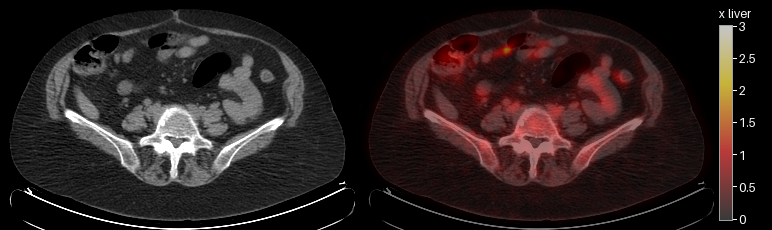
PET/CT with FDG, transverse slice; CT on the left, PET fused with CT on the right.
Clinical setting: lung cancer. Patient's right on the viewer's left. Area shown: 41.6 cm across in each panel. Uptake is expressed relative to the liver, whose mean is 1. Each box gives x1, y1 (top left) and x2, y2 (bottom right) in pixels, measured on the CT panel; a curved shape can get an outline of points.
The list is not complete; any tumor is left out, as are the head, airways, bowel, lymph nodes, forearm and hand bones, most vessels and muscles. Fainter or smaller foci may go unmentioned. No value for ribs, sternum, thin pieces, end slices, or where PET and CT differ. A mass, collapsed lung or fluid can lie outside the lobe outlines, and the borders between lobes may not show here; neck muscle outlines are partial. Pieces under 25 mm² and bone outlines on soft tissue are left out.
Level of the iliac crests.
Outlined structures:
Left iliac artery: x1=198 y1=105 x2=208 y2=111
Right iliac artery: x1=144 y1=99 x2=151 y2=105
Left iliac vein: x1=188 y1=105 x2=200 y2=120
Right iliac vein: x1=145 y1=106 x2=157 y2=117
Left paraspinal muscles: x1=180 y1=159 x2=212 y2=185; about 0.3 x liver
Right paraspinal muscles: x1=140 y1=153 x2=168 y2=184; about 0.3 x liver
Left gluteus medius: x1=234 y1=132 x2=275 y2=161; about 0.2 x liver
Right gluteus medius: outline 70,123 83,126 103,137 115,148 117,156 111,156 76,135 70,129; about 0.3 x liver
Left psoas muscle: x1=201 y1=107 x2=225 y2=134; about 0.3 x liver
Right psoas muscle: x1=123 y1=108 x2=144 y2=129; about 0.4 x liver
Right iliacus muscle: x1=105 y1=127 x2=117 y2=134
Left iliac bone: outline 277,118 282,118 282,122 276,128 240,147 226,167 220,169 214,164 225,147; about 0.8 x liver
Right iliac bone: outline 66,110 130,143 138,161 137,165 132,170 124,166 118,150 110,141 92,128 71,120 65,115; about 0.7 x liver
Vertebra: outline 170,109 186,112 199,135 211,144 209,148 199,147 182,152 174,177 170,173 171,155 167,150 160,152 151,144 140,144 142,138 155,132 161,117; about 0.8 x liver